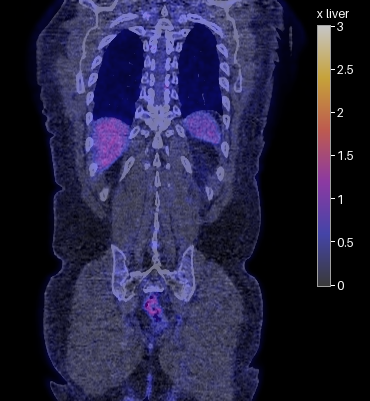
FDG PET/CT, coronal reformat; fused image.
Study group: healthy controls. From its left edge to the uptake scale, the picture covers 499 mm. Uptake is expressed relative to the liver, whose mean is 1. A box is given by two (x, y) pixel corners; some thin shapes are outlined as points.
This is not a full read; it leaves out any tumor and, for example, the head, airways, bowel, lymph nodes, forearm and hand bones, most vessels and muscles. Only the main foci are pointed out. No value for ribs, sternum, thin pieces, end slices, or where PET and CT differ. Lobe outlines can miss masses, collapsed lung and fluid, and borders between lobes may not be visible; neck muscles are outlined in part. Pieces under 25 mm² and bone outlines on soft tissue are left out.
The plane lies in the back part of the trunk.
Structures:
- Liver: (93, 120)-(127, 170); mean uptake on this slice 1.0 times the whole liver's mean
- Left lower lobe: (179, 32)-(221, 118); mean uptake 0.4 times the liver's
- Right lower lobe: (93, 40)-(143, 125); mean uptake 0.4 times the liver's
- Left upper lobe: (193, 23)-(215, 43)
- Right upper lobe: (104, 31)-(135, 55)
- Spleen: (185, 113)-(220, 144); mean uptake 0.8 times the liver's
- Left deep back muscles: (159, 138)-(196, 268) and (167, 0)-(185, 21); mean uptake 0.2 times the liver's
- Right deep back muscles: (112, 138)-(154, 268) and (141, 0)-(161, 24); mean uptake 0.2 times the liver's
- Left gluteus maximus: (160, 263)-(239, 400); mean uptake 0.2 times the liver's
- Right gluteus maximus: (69, 262)-(140, 393); mean uptake 0.2 times the liver's
- Left gluteus medius: (194, 250)-(207, 274); mean uptake 0.2 times the liver's
- Right gluteus medius: (100, 250)-(111, 273)
- Left ilium: (177, 244)-(194, 300); mean uptake 0.4 times the liver's
- Right ilium: (110, 244)-(128, 299); mean uptake 0.4 times the liver's
- Sacrum and coccyx: outline (152, 258) (158, 259) (160, 269) (167, 269) (169, 272) (175, 271) (174, 279) (180, 281) (182, 285) (182, 299) (174, 295) (171, 285) (166, 283) (156, 268) (152, 268) (143, 279) (146, 281) (159, 281) (163, 287) (160, 292) (157, 290) (143, 292) (144, 282) (141, 280) (134, 285) (133, 295) (126, 300) (122, 299) (124, 295) (122, 293) (124, 292) (122, 285) (129, 279) (129, 272) (145, 272) (154, 264) and (149, 344)-(151, 347); mean uptake 0.3 times the liver's
- Left scapula: outline (207, 0) (218, 0) (219, 1) (224, 1) (225, 0) (241, 0) (238, 0) (237, 2) (235, 2) (233, 3) (232, 5) (229, 7) (228, 9) (228, 14) (230, 16) (230, 17) (232, 18) (234, 22) (234, 25) (235, 26) (235, 30) (237, 34) (237, 49) (235, 53) (235, 59) (237, 61) (238, 66) (240, 69) (240, 75) (241, 76) (241, 79) (240, 80) (240, 90) (239, 91) (235, 91) (233, 88) (233, 85) (236, 81) (236, 79) (238, 77) (238, 70) (239, 69) (239, 67) (238, 66) (238, 64) (237, 63) (235, 63) (233, 60) (233, 57) (235, 53) (235, 48) (236, 47) (236, 41) (235, 40) (235, 37) (234, 36) (234, 32) (233, 31) (233, 26) (232, 25) (232, 22) (230, 21) (229, 19) (226, 19) (225, 12) (223, 8) (221, 8) (220, 6) (218, 6) (217, 5) (212, 5) (212, 4) (208, 2); mean uptake 0.4 times the liver's
- Right scapula: outline (79, 0) (91, 0) (96, 6) (100, 7) (111, 6) (113, 1) (116, 0) (116, 2) (111, 11) (100, 11) (98, 13) (96, 27) (92, 28) (96, 22) (95, 15) (91, 9) (82, 5) and outline (88, 31) (86, 35) (86, 39) (84, 41) (84, 58) (81, 60) (80, 63) (81, 78) (84, 86) (84, 90) (81, 93) (79, 93) (76, 88) (76, 75) (79, 71) (79, 63) (82, 56) (83, 40); mean uptake 0.4 times the liver's
- Vertebrae (parts of 15 levels): (161, 6)-(167, 15) and (143, 12)-(149, 19) and (178, 15)-(184, 22) and (155, 18)-(172, 30) and (144, 29)-(160, 40) and (165, 31)-(180, 43) and (150, 41)-(156, 53) and (166, 41)-(172, 53) and (165, 59)-(168, 69) and (151, 60)-(154, 69) and (150, 75)-(154, 85) and (165, 75)-(168, 85) and (144, 89)-(153, 110) and (164, 89)-(168, 101) and (166, 105)-(168, 110) and (140, 105)-(174, 131) and (141, 129)-(148, 137) and (165, 130)-(172, 135) and (152, 132)-(162, 148) and (165, 146)-(168, 154) and (145, 148)-(147, 153) and (153, 154)-(159, 166) and (144, 164)-(147, 169) and (166, 164)-(168, 169) and (155, 173)-(159, 185) and (155, 192)-(158, 210) and (154, 214)-(158, 229) and (152, 231)-(156, 243) and (152, 244)-(156, 254); mean uptake 0.5 times the liver's
- Right ribs: outline (127, 13) (132, 13) (133, 15) (137, 15) (137, 17) (122, 19) (121, 21) (117, 22) (116, 24) (113, 24) (110, 27) (112, 22) (114, 22) (117, 18) (120, 18) (122, 15) (126, 15) and (130, 26)-(143, 34) and (98, 35)-(114, 49) and (143, 41)-(148, 50) and (91, 56)-(100, 68) and (144, 56)-(149, 66) and (88, 73)-(96, 85) and (141, 73)-(147, 82) and (140, 86)-(145, 99) and (86, 92)-(92, 104) and (135, 107)-(143, 116) and (86, 113)-(91, 123) and (129, 127)-(138, 138) and (85, 138)-(92, 151) and (122, 157)-(133, 176) and (89, 164)-(95, 176) and (99, 189)-(106, 201)
- Left ribs: outline (189, 13) (191, 15) (199, 16) (205, 22) (213, 23) (221, 32) (221, 37) (217, 31) (214, 31) (207, 24) (204, 24) (201, 21) (191, 21) (190, 19) (186, 19) (186, 16) and (180, 28)-(187, 36) and (174, 42)-(181, 50) and (216, 44)-(227, 58) and (171, 57)-(177, 68) and (220, 63)-(229, 75) and (171, 72)-(177, 82) and (219, 78)-(228, 90) and (171, 89)-(177, 99) and (222, 97)-(229, 110) and (172, 105)-(179, 115) and (223, 116)-(229, 128) and (175, 124)-(183, 137) and (221, 142)-(228, 157) and (181, 157)-(189, 170) and (218, 167)-(223, 180) and (206, 189)-(212, 201)